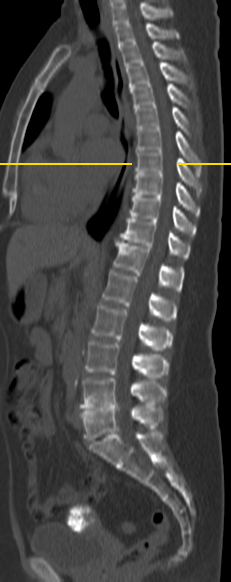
The yellow line on this side view shows where the following axial slice lies.
The line runs through the body of T8.
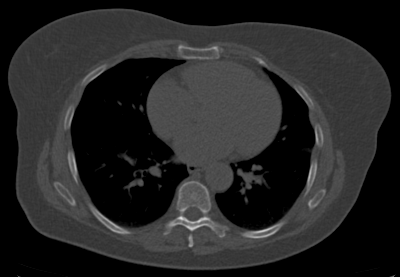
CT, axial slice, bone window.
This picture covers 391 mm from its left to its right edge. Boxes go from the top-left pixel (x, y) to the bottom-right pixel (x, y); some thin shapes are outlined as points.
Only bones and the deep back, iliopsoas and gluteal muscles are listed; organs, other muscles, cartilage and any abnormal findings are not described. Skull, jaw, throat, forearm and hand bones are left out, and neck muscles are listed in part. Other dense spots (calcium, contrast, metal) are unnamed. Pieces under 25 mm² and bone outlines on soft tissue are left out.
[{"structure": "part of T7", "location": "(188, 234) to (192, 245)"}, {"structure": "T8 vertebra", "location": "(164, 182) to (224, 236)"}, {"structure": "left 4th rib", "location": "(254, 57) to (266, 65)"}, {"structure": "left 5th rib", "location": "(296, 88) to (314, 108)"}, {"structure": "left 6th rib", "location": "(315, 125) to (323, 147)"}, {"structure": "left 7th rib", "location": "(304, 163) to (315, 196)"}, {"structure": "left 8th rib", "location": "(241, 223) to (281, 238)"}, {"structure": "right 5th rib", "location": "(82, 65) to (104, 84)"}, {"structure": "right 6th rib", "location": "(64, 106) to (73, 130)"}, {"structure": "right 7th rib", "location": "(68, 152) to (78, 184)"}, {"structure": "right 8th rib", "location": "(91, 206) to (130, 233)"}, {"structure": "sternum", "location": "(178, 45) to (216, 58)"}, {"structure": "left scapula", "location": "(308, 190) to (324, 207)"}, {"structure": "right scapula", "location": "(55, 183) to (74, 204)"}, {"structure": "left deep back muscles", "location": "(196, 229) to (235, 247)"}, {"structure": "right deep back muscles", "location": "(145, 228) to (186, 247)"}]